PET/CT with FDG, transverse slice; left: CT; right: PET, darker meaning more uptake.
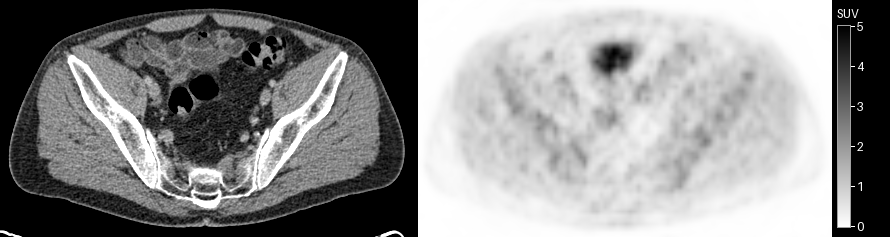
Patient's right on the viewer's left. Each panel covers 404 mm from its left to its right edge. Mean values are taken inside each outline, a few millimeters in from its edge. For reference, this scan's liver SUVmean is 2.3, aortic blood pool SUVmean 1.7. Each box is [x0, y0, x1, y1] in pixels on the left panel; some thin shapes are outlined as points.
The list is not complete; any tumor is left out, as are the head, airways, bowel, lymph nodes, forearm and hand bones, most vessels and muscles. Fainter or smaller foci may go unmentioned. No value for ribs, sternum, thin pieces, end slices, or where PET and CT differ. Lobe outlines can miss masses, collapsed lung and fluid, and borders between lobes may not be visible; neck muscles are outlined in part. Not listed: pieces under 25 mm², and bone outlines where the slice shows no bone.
Pelvic level.
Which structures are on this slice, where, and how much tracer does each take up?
Structures:
Left iliac artery: [268, 80, 275, 87]
Right iliac artery: [144, 76, 151, 84]
Left iliac vein: [259, 88, 271, 104]
Right iliac vein: [148, 82, 160, 98]
Left gluteus maximus: outline 356,151 369,151 369,159 354,175 301,188 263,207 252,204 256,196 296,169; SUVmean 0.8
Right gluteus maximus: outline 45,146 78,154 140,180 166,200 166,210 61,178 48,165; SUVmean 0.8
Left gluteus medius: [296, 79, 375, 161]; SUVmean 1.0
Right gluteus medius: [41, 76, 120, 161]; SUVmean 1.0
Left gluteus minimus: outline 349,65 361,72 361,79 352,89 346,108 331,125 310,136 309,129 332,108 342,74; SUVmean 1.1
Right gluteus minimus: outline 61,65 66,66 81,98 109,132 109,139 102,138 93,130 68,101 58,78; SUVmean 0.9
Left iliopsoas: [272, 48, 335, 115]; SUVmean 1.0
Right iliopsoas: [78, 49, 144, 111]; SUVmean 1.0
Left ilium: outline 341,52 346,54 346,62 331,107 304,132 269,182 259,187 259,157 270,131 281,117 294,111 312,95 327,68; SUVmean 1.6
Right ilium: outline 68,56 86,63 112,98 135,117 154,156 154,182 147,184 136,173 110,129 88,107 68,64; SUVmean 1.6
Sacrum: outline 147,134 151,134 157,150 169,162 164,173 176,186 187,187 190,169 207,168 221,173 221,181 228,189 244,181 247,176 245,163 255,156 262,136 266,134 258,152 254,190 237,198 221,198 215,207 204,207 191,199 168,195 156,187 158,162; SUVmean 0.7
Further areas of uptake in the abdomen or pelvis: [184, 47, 209, 71]; peak above SUV 5, the top of the scale.